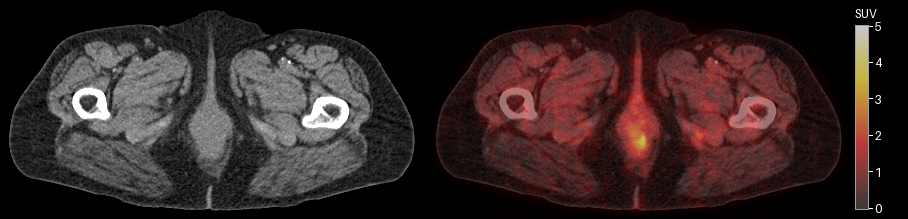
FDG PET/CT, axial slice; left: CT; right: fused PET/CT.
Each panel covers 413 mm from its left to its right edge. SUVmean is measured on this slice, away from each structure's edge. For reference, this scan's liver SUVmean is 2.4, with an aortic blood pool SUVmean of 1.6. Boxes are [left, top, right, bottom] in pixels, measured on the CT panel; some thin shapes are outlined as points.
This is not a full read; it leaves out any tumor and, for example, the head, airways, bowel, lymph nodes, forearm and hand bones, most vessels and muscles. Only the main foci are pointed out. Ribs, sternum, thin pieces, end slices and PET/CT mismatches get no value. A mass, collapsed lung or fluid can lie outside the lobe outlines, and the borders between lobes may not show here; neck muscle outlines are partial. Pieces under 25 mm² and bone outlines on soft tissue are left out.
Level of the upper thighs, below the pelvic bones.
Structures:
- Left gluteus maximus: [255, 139, 359, 193]; SUVmean 0.6
- Right gluteus maximus: [61, 134, 167, 192]; SUVmean 0.5
- Left femur: [303, 96, 348, 128]; SUVmean 1.0
- Right femur: [72, 87, 108, 119]; SUVmean 0.9